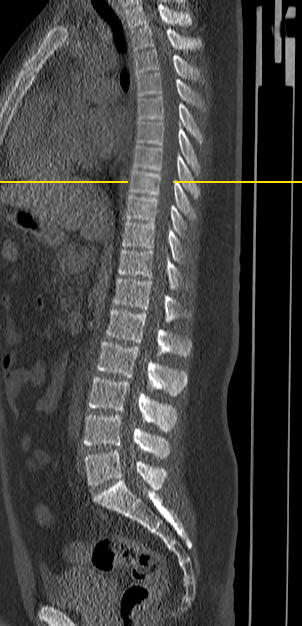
The yellow line on this side view shows where the following axial slice lies.
The line crosses the T8 vertebral body.
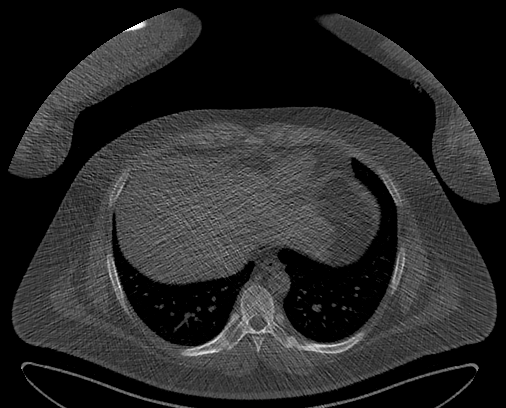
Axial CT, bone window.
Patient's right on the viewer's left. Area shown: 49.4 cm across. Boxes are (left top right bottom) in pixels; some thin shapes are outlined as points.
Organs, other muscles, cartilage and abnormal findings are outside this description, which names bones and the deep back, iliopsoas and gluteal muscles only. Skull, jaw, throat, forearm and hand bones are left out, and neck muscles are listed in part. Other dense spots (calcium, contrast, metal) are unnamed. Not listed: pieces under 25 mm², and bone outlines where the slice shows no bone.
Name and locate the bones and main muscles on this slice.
Structures:
- Part of T7: (252 336 262 351)
- T8 vertebra: outline 251,286 262,287 271,296 273,321 284,330 290,346 283,345 270,332 246,332 231,348 225,348 232,330 242,320 242,296
- Left 6th rib: (382 175 401 203)
- Left 7th rib: (391 247 404 292)
- Left 8th rib: outline 286,331 305,342 326,346 344,343 359,333 364,334 344,351 320,352 295,347 and (276 313 286 329)
- Right 6th rib: (111 173 127 201)
- Right 7th rib: outline 108,255 113,259 117,281 122,292 122,300 128,312 123,308 120,299 115,294 114,286 109,277
- Right 8th rib: outline 235,313 238,314 238,320 226,338 223,349 197,355 182,354 182,350 199,347 216,338
- Left deep back muscles: (263 338 307 366)
- Right deep back muscles: (214 338 254 368)